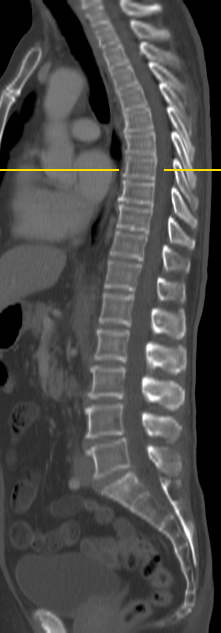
The yellow line on this side view shows where the following axial slice lies.
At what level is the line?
Level: T8.
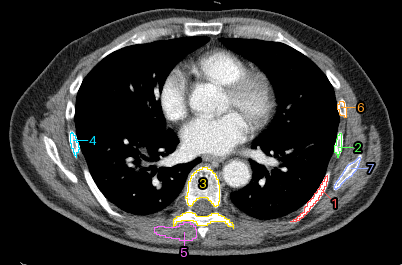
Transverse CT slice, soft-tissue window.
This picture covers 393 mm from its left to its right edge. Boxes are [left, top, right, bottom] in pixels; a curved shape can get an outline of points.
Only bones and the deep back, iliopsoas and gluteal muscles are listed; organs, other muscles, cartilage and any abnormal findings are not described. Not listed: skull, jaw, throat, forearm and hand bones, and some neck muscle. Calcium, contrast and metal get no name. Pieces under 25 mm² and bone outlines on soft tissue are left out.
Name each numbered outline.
1: left 8th rib
2: left 7th rib
3: T8 vertebra
4: right 7th rib
5: right deep back muscles
6: left 6th rib
7: left scapula
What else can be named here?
Part of T7: [199, 227, 207, 235]
Left 4th rib: [277, 33, 304, 54]
Left 5th rib: [327, 72, 339, 88]
Right 4th rib: [102, 35, 139, 57]
Right 5th rib: [70, 76, 81, 94]
Right 6th rib: [66, 102, 73, 118]
Right 8th rib: [85, 172, 119, 215]
Sternum: [186, 23, 221, 34]
Right scapula: outline 45,138 53,142 61,164 75,177 75,181 69,178 48,154
Left deep back muscles: [208, 226, 253, 243]